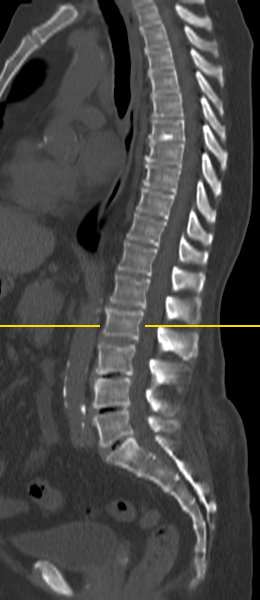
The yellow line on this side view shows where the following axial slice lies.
The line crosses the L2 vertebral body.
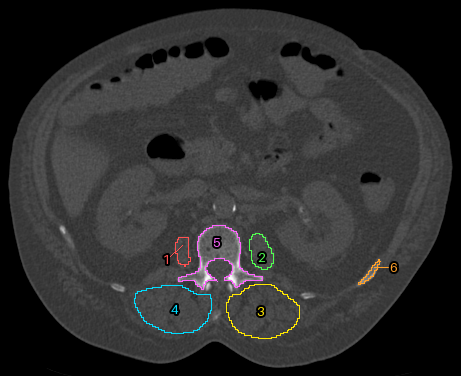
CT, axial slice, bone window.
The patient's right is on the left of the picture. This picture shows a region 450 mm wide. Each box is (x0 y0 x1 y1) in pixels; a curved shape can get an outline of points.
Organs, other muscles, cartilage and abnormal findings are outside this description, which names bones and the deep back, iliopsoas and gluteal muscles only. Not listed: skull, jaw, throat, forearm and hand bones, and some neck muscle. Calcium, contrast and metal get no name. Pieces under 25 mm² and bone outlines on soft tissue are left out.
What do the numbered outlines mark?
1: right psoas
2: left psoas
3: left deep back muscles
4: right deep back muscles
5: L2 vertebra
6: left 11th rib
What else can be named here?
Left 12th rib: (301 293 314 298)
Right 11th rib: (60 225 73 246)
Right 12th rib: (111 284 123 290)